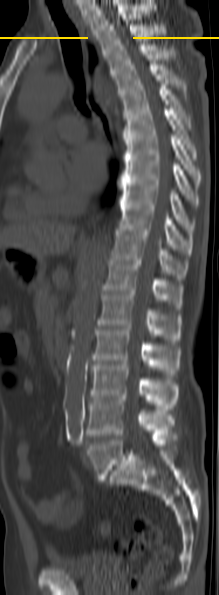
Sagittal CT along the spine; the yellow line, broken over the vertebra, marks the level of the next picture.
Level: T2.
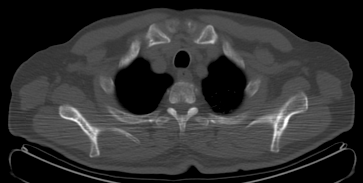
Axial CT, bone window.
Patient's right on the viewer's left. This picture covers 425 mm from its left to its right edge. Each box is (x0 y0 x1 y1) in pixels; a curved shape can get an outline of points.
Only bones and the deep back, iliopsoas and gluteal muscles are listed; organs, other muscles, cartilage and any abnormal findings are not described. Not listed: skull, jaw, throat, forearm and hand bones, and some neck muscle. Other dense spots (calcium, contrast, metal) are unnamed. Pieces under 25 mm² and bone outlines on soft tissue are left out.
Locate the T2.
At (169 83 194 103) and outline 168,109 171,112 183,116 188,112 195,110 196,112 185,122 184,128 181,131 177,120 167,110.
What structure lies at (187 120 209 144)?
Left paraspinal muscles.
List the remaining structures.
Right scapula: outline 63,104 74,106 92,123 119,128 135,139 113,130 104,130 97,137 99,153 91,156 90,142 80,127 59,115 59,107
Sternum: (163 20 175 32) and (188 21 197 32)
Left rib 3: (200 110 247 124)
Left rib 1: (223 43 243 67)
Left clavicle: (194 25 219 44)
Right rib 2: (100 77 113 93)
Right rib 1: (120 42 138 67)
Part of T3: (196 117 208 126) and (156 116 167 124) and (189 108 195 111)
Left scapula: outline 299,92 306,96 308,106 305,111 289,118 278,150 273,151 270,148 272,129 265,123 251,124
Right paraspinal muscles: (155 119 178 142)
Right clavicle: (144 24 170 46)
Left rib 2: (246 80 259 96)
Right rib 3: (111 108 167 123)